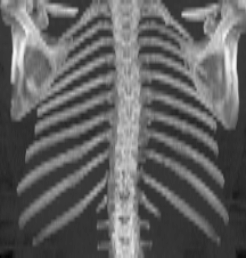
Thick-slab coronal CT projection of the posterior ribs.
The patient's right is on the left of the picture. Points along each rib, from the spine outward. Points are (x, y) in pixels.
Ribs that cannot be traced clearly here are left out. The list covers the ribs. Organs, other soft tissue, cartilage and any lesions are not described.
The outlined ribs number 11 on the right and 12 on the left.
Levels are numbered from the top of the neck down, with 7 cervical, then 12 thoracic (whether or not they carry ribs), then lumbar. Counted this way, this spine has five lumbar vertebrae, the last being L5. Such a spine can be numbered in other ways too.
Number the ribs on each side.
Right 1st rib: (96, 4)
Left 1st rib: (154, 3)
Right 2nd rib: (96, 14) (75, 28)
Left 2nd rib: (154, 13) (175, 23)
Right 3rd rib: (96, 27) (75, 42)
Left 3rd rib: (154, 24) (175, 37)
Right 4th rib: (96, 45) (76, 58)
Left 4th rib: (154, 41) (175, 50)
Right 5th rib: (96, 62) (76, 74) (56, 87)
Left 5th rib: (155, 57) (176, 65)
Right 6th rib: (98, 81) (77, 91) (56, 102)
Left 6th rib: (156, 75) (178, 83) (198, 98)
Right 7th rib: (98, 100) (77, 110) (56, 118)
Left 7th rib: (156, 95) (177, 104) (198, 114)
Right 8th rib: (98, 118) (76, 130) (54, 139)
Left 8th rib: (156, 116) (176, 122) (197, 133)
Right 9th rib: (96, 141) (74, 154) (52, 164)
Left 9th rib: (155, 136) (175, 144) (195, 155)
Right 10th rib: (94, 162) (73, 179) (52, 193)
Left 10th rib: (153, 155) (173, 167) (193, 180)
Right 11th rib: (93, 193) (73, 212) (53, 226)
Left 11th rib: (152, 182) (173, 199) (194, 216)
Left 12th rib: (152, 208)